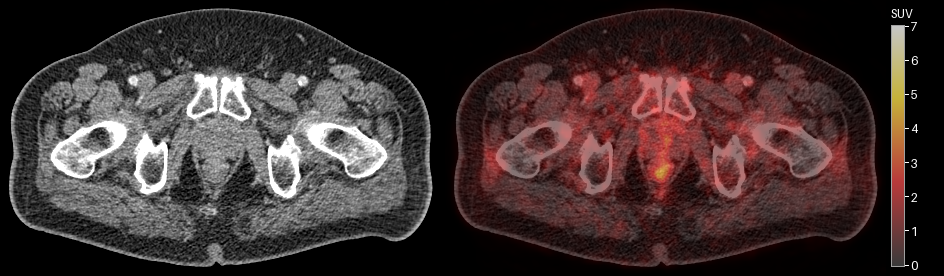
18F-FDG PET/CT, transverse slice; CT on the left, PET fused with CT on the right.
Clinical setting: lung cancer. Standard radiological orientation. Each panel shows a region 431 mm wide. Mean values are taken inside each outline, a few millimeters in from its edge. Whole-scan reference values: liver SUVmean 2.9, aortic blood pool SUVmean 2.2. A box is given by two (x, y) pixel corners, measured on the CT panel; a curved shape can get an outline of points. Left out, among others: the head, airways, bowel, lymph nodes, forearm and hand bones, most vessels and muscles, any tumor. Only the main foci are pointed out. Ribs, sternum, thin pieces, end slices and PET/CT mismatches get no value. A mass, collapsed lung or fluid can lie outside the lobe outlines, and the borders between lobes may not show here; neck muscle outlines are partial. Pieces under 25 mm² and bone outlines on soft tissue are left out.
Pelvis.
Outlined structures:
- Left femoral artery: (298, 75)-(307, 85)
- Right femoral artery: (128, 75)-(138, 85)
- Left femoral vein: (281, 73)-(297, 92); SUVmean 1.4, below the liver
- Right femoral vein: (139, 73)-(155, 88)
- Left gluteus maximus: (237, 175)-(401, 237); SUVmean 0.6
- Right gluteus maximus: (45, 178)-(190, 239); SUVmean 0.6
- Left iliopsoas: (314, 81)-(347, 115); SUVmean 0.8
- Right iliopsoas: (90, 83)-(123, 112); SUVmean 0.9
- Left ischium: (268, 138)-(300, 197); SUVmean 1.1
- Left pubic bone: (220, 77)-(250, 121); SUVmean 1.4
- Right ischium: (134, 140)-(167, 194); SUVmean 0.8
- Right pubic bone: (186, 74)-(216, 119); SUVmean 1.8
- Coccyx or lowest sacrum: (205, 208)-(214, 214)
- Left femur: (305, 121)-(386, 177); SUVmean 0.7
- Right femur: (51, 119)-(128, 178); SUVmean 0.7